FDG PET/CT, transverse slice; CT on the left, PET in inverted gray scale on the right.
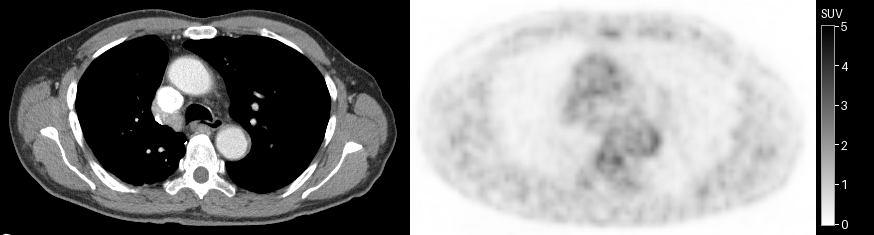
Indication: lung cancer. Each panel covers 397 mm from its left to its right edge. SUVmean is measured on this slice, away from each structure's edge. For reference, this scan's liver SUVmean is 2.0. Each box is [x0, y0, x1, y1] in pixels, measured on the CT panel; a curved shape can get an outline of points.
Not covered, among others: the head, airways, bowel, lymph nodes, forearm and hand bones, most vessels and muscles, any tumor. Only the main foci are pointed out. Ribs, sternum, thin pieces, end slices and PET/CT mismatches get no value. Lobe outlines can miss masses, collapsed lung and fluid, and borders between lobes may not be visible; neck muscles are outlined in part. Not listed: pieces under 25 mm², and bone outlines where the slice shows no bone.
The slice passes through the chest.
| Structure | Location | Uptake |
|---|---|---|
| left lower lobe | outline 226,162 249,178 277,189 257,192 240,186 230,178 | - |
| right lower lobe | [126, 144, 180, 184] | SUVmean 0.6, well below the liver |
| left upper lobe | [184, 36, 329, 187] | SUVmean 0.5, well below the liver |
| right upper lobe | [75, 36, 185, 181] | SUVmean 0.3, well below the liver |
| aorta | [169, 57, 211, 95] and [215, 125, 246, 160] | SUVmean 1.8, similar to the liver |
| left deep back muscles | [204, 191, 237, 210] | SUVmean 0.8 |
| right deep back muscles | [160, 190, 196, 207] | SUVmean 0.9 |
| left scapula | outline 349,142 360,145 360,148 347,153 337,170 330,177 303,196 306,190 318,185 336,167 345,145 | - |
| right scapula | outline 46,127 52,127 56,130 67,161 84,175 93,184 93,187 68,166 58,144 42,133 41,131 | - |
| sternum | [185, 26, 216, 38] | - |
| vertebrae (parts of two levels) | [166, 136, 234, 195] and [197, 190, 205, 197] | SUVmean 2.2 |
| right ribs | [93, 39, 123, 56] and [67, 84, 75, 109] and [70, 113, 82, 146] and outline 93,164 95,164 97,165 98,167 100,167 102,168 102,169 104,171 105,171 105,172 107,174 108,174 109,177 111,178 113,181 115,181 117,182 118,184 120,185 122,185 123,187 128,188 129,190 134,190 134,192 132,192 131,190 118,190 117,189 112,189 112,188 110,187 108,184 106,184 104,183 104,182 102,180 101,180 100,178 100,176 98,175 98,174 96,173 94,170 93,170 93,168 92,167 92,165 | - |
| left ribs | [263, 30, 302, 52] and [326, 77, 336, 100] and [324, 117, 334, 146] and [219, 163, 222, 171] and [281, 165, 314, 197] | - |